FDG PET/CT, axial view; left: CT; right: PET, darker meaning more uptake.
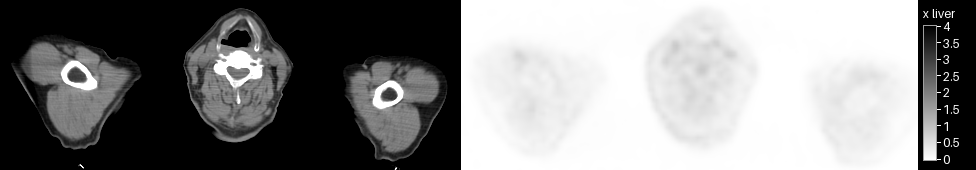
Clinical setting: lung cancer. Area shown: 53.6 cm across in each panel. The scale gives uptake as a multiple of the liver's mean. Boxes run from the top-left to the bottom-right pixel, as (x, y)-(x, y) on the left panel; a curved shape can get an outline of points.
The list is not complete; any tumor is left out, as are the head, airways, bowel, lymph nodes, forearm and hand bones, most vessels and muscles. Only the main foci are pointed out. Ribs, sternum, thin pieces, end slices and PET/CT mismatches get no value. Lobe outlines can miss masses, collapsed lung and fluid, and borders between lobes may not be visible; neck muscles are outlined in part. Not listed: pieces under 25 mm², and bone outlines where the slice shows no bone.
Level of the middle cervical spine.
| Structure | Location | Uptake |
|---|---|---|
| left humerus | (373, 81)-(403, 108) | mean uptake 0.3 times the liver's |
| right humerus | (61, 62)-(95, 90) | mean uptake 0.3 times the liver's |
| cervical vertebra | (214, 52)-(261, 88) | - |